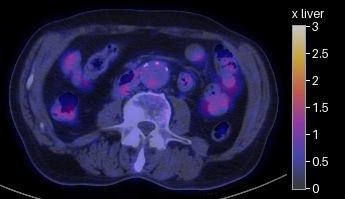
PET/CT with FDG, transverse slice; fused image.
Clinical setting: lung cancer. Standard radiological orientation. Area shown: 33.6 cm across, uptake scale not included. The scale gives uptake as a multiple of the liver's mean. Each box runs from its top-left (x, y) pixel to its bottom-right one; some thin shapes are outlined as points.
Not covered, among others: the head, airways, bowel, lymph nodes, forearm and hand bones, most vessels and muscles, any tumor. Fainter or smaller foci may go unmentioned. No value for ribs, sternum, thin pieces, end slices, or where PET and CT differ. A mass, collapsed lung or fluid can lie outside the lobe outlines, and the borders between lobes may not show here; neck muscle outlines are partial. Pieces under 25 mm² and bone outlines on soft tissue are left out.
The slice passes through the abdomen.
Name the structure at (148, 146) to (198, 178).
Left deep back muscles, mean uptake 0.3 times the liver's.
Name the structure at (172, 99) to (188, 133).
Left psoas, mean uptake 0.3 times the liver's.
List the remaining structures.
Vertebrae (parts of two levels): (110, 92) to (190, 148) and (127, 135) to (138, 146) and (150, 137) to (159, 147) and (135, 151) to (143, 170); mean uptake 0.6 times the liver's
Inferior vena cava: (126, 80) to (138, 89)
Right deep back muscles: (81, 140) to (132, 175); mean uptake 0.3 times the liver's
Aorta: (140, 61) to (168, 88); mean uptake 0.7 times the liver's
Right psoas: (98, 99) to (119, 127); mean uptake 0.4 times the liver's